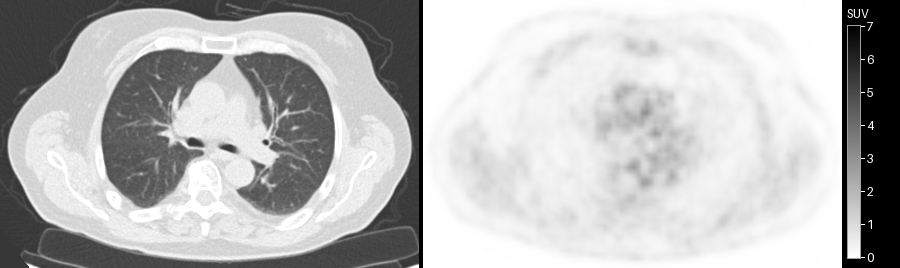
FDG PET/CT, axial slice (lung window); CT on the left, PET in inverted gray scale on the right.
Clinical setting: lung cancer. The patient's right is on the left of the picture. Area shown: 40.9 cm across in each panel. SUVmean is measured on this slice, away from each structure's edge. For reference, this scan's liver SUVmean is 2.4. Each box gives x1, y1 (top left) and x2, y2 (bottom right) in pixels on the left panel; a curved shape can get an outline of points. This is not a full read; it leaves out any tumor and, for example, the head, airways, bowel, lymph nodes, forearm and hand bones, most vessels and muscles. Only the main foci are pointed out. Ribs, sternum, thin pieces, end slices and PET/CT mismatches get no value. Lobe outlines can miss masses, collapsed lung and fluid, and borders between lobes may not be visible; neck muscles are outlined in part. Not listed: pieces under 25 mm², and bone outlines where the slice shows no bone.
Thoracic level.
| Structure | Location | Uptake |
|---|---|---|
| left lower lobe | x1=237 y1=163 x2=319 y2=216 | SUVmean about 0.5, well below the liver |
| right lower lobe | x1=103 y1=144 x2=202 y2=208 | SUVmean about 0.4, well below the liver |
| left upper lobe | x1=234 y1=52 x2=335 y2=183 | SUVmean about 0.4, well below the liver |
| right upper lobe | x1=102 y1=49 x2=221 y2=149 | SUVmean about 0.4, well below the liver |
| aorta | x1=191 y1=81 x2=224 y2=116 and x1=225 y1=158 x2=253 y2=186 | SUVmean about 1.5, below the liver |
| pulmonary artery | outline 236,95 244,101 245,122 271,152 267,162 243,153 227,134 196,134 203,124 218,117 231,97 | SUVmean about 1.6, below the liver |
| left deep back muscles | x1=211 y1=217 x2=248 y2=237 | SUVmean about 0.6 |
| right deep back muscles | x1=166 y1=215 x2=199 y2=236 | SUVmean about 0.8 |
| left scapula | outline 371,151 375,153 375,159 356,175 348,196 330,213 317,220 320,214 332,209 346,195 353,175 364,157 | - |
| right scapula | outline 50,151 58,154 63,160 67,180 72,189 89,201 94,208 102,211 107,218 97,214 73,194 66,182 64,172 48,160 47,154 | - |
| sternum | x1=202 y1=37 x2=236 y2=53 | - |
| vertebrae (parts of two levels) | x1=171 y1=161 x2=235 y2=219 and x1=202 y1=221 x2=208 y2=234 | SUVmean about 1.2 |
| right ribs | x1=134 y1=41 x2=157 y2=59 and x1=97 y1=149 x2=104 y2=177 and x1=108 y1=192 x2=121 y2=208 and x1=131 y1=207 x2=160 y2=220 | - |
| left ribs | x1=334 y1=109 x2=341 y2=157 and x1=320 y1=175 x2=333 y2=199 and x1=276 y1=209 x2=310 y2=230 | - |